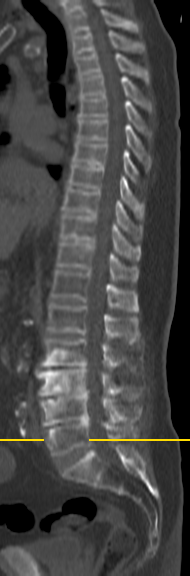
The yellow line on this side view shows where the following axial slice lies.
The slice is at L5.
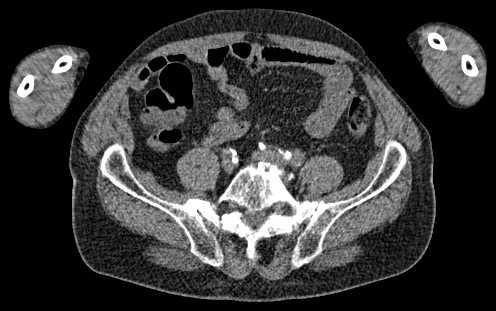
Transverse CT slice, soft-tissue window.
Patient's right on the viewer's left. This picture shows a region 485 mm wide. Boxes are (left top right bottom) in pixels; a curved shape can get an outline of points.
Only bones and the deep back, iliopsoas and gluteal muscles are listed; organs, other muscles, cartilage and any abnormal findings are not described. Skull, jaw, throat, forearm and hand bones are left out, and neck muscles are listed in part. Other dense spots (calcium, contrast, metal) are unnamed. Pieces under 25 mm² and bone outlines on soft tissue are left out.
On this slice:
L5 vertebra: (220 164 298 209) and outline 236,220 241,221 251,233 259,232 271,220 289,231 273,236 260,234 253,243 253,256 250,256 247,251 248,237 225,228
Left ilium: outline 390,140 401,144 406,153 403,168 395,179 369,199 345,209 324,233 321,251 309,262 293,265 291,260 297,238 311,222 319,204 349,200 363,192 379,171
Right ilium: outline 114,143 121,144 130,171 148,192 170,203 186,204 192,200 192,208 221,250 222,262 218,266 203,262 191,251 190,238 170,214 130,194 103,174 100,168 103,155
Sacrum: (283 201 318 229) and (193 200 232 226)
Left deep back muscles: (260 240 289 276)
Right deep back muscles: (223 235 247 276)
Left gluteus maximus: (322 246 361 265)
Right gluteus maximus: (142 246 193 269)
Left gluteus medius: outline 404,170 409,173 409,192 392,220 352,242 343,245 331,242 331,232 345,215 383,195
Right gluteus medius: (97 181 186 245)
Left iliopsoas: (299 149 383 200)
Right iliopsoas: (134 149 218 200)